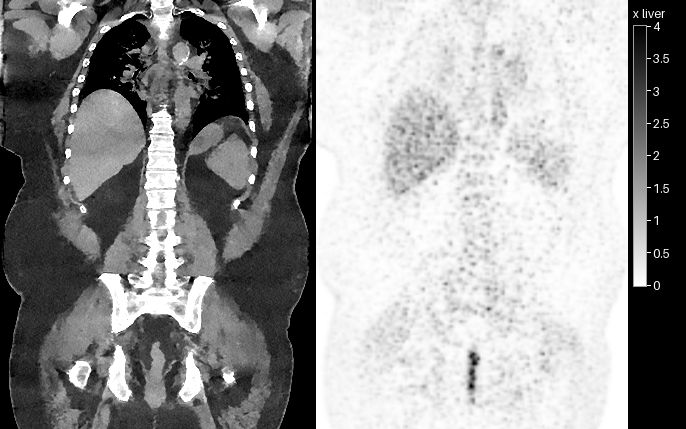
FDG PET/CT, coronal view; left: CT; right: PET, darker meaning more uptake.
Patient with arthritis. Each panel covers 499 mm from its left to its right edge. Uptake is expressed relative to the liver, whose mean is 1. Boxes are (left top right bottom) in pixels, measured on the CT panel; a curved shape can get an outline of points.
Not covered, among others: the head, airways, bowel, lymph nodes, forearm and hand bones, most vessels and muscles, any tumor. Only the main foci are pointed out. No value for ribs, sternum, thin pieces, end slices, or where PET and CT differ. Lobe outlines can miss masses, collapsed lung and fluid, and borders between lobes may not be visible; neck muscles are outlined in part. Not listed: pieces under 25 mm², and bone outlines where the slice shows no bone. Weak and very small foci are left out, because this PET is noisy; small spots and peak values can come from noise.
The plane lies in the back part of the trunk.
| Structure | Location | Uptake |
|---|---|---|
| liver | (70 89 144 198) | mean uptake on this slice 1.0 times the whole liver's mean |
| left lower lobe | (193 70 247 137) | mean uptake 0.2 times the liver's |
| right lower lobe | outline 95,63 125,65 118,78 121,81 126,79 135,80 137,95 145,103 146,117 144,125 130,101 117,89 99,87 91,89 83,97 90,64 and (131 61 139 64) | mean uptake 0.3 times the liver's |
| left upper lobe | (180 14 237 75) | mean uptake 0.3 times the liver's |
| right upper lobe | (90 16 148 64) | mean uptake 0.3 times the liver's |
| spleen | (206 133 249 188) | mean uptake 0.8 times the liver's |
| stomach | (190 123 223 153) | mean uptake 0.6 times the liver's |
| aorta | (175 80 191 128) and (172 41 189 77) | mean uptake 1.0 times the liver's |
| pulmonary artery | (185 58 199 69) | mean uptake 1.0 times the liver's |
| left gluteus maximus | outline 257,339 262,343 267,356 265,393 254,422 249,428 241,428 236,415 244,400 249,397 258,377 | mean uptake 0.2 times the liver's |
| right gluteus maximus | (51 389 75 428) | mean uptake 0.2 times the liver's |
| left gluteus medius | (202 288 257 364) | mean uptake 0.4 times the liver's |
| right gluteus medius | (52 283 109 360) | mean uptake 0.4 times the liver's |
| left psoas | (178 190 193 237) | - |
| right psoas | (133 193 144 237) | mean uptake 0.2 times the liver's |
| left ilium | (182 275 213 332) | mean uptake 0.4 times the liver's |
| left hip bone | (179 351 200 400) | mean uptake 0.4 times the liver's |
| right ilium | (99 273 129 332) | mean uptake 0.4 times the liver's |
| right hip bone | (107 345 130 399) | mean uptake 0.3 times the liver's |
| sacrum | (124 289 190 324) | mean uptake 0.6 times the liver's |
| left femur | (224 371 234 383) | - |
| right femur | (68 360 90 388) | mean uptake 0.1 times the liver's |
| left scapula | outline 238,0 252,0 255,5 265,8 267,17 262,28 260,28 252,9 235,3 | mean uptake 0.2 times the liver's |
| right scapula | (58 0 85 27) | mean uptake 0.2 times the liver's |
| vertebrae (parts of 13 levels) | (151 0 172 7) and (152 5 172 20) and (157 21 168 34) and (154 110 168 115) and (149 118 172 132) and (147 134 174 149) and (147 151 176 167) and (144 170 176 187) and (146 189 176 207) and (147 210 158 223) and (166 210 174 223) and (144 233 156 245) and (166 233 179 247) and (138 251 154 267) and (166 253 183 268) and (127 271 150 287) and (166 271 188 288) and (147 285 167 292) | mean uptake 0.5 times the liver's |
| right ribs | (120 13 134 19) and (100 26 109 32) and (89 44 95 50) and (82 59 88 65) and (77 75 83 82) and (72 89 78 95) and (70 104 76 112) and (68 125 72 133) and (65 149 69 158) and (63 176 68 183) and (80 206 84 212) | - |
| left ribs | (188 9 203 14) and (218 23 225 28) and (230 40 235 44) and (236 54 241 59) and (241 69 246 74) and (246 84 250 90) and (247 100 252 109) and (249 121 254 130) and (251 148 256 157) and (249 175 254 183) and (235 200 239 208) | - |
There is increased uptake at (152 353 162 389) (peak above 4 times the liver's mean, the top of the scale).